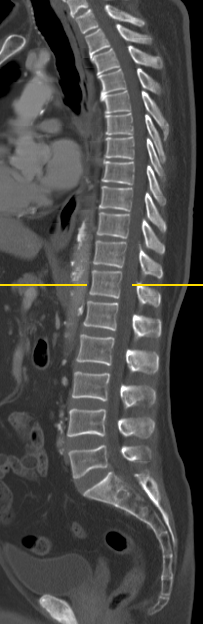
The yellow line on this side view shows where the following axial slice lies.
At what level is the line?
The line runs through the body of T12.
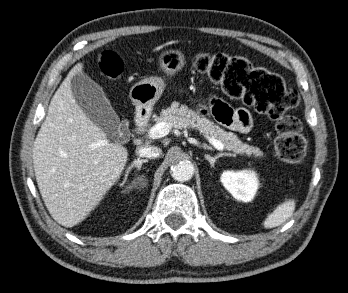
CT, axial slice, soft-tissue window.
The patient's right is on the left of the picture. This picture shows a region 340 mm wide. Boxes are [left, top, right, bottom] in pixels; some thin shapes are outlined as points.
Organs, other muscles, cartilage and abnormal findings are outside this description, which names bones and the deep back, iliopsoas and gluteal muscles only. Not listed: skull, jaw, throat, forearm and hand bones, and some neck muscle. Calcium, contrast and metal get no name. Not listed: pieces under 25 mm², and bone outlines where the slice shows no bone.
T12 vertebra at [148, 184, 201, 241]. Left 9th rib: [308, 108, 315, 124]. Left 10th rib at [314, 168, 320, 184]. Left 11th rib: [282, 221, 293, 230]. Left 12th rib: [198, 217, 236, 241]. Right 9th rib: [34, 104, 43, 123]. Right 10th rib at [28, 177, 33, 193]. Right 11th rib at [67, 233, 81, 243]. Right 12th rib at [122, 215, 153, 240]. Left deep back muscles at [179, 238, 260, 264]. Right deep back muscles at [94, 238, 170, 263].